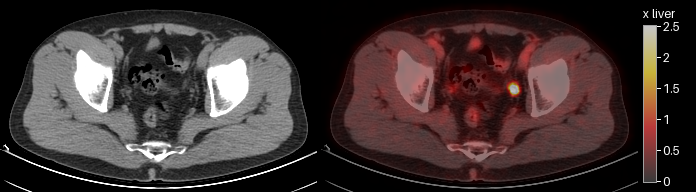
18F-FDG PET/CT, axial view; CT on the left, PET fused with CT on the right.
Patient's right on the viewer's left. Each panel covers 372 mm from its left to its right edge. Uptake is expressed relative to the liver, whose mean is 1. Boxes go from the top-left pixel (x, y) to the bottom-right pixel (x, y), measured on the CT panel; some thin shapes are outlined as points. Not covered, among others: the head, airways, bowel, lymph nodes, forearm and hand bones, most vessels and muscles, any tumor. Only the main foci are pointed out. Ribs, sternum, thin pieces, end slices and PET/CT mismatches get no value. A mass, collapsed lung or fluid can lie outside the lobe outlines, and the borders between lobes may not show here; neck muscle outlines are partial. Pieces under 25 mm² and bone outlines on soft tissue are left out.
The slice passes through the pelvis.
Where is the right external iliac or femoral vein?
At (113, 45) to (123, 59).
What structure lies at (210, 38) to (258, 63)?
Left iliopsoas, mean uptake 0.3 times the liver's.
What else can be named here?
Right gluteus maximus: (26, 106) to (129, 165); mean uptake 0.2 times the liver's
Left gluteus maximus: (183, 116) to (290, 164); mean uptake 0.2 times the liver's
Left gluteus minimus: outline (258, 64) (262, 65) (264, 80) (261, 95) (248, 111) (233, 115) (250, 89); mean uptake 0.3 times the liver's
Right iliopsoas: (65, 33) to (112, 65); mean uptake 0.4 times the liver's
Left external iliac or femoral vein: (197, 50) to (207, 68)
Sacrum: (126, 142) to (184, 160); mean uptake 0.3 times the liver's
Right gluteus minimus: (56, 55) to (86, 106); mean uptake 0.3 times the liver's
Right external iliac or femoral artery: (107, 39) to (114, 46)
Right ilium and acetabulum: (75, 50) to (111, 111); mean uptake 0.3 times the liver's
Left gluteus medius: (247, 65) to (286, 124); mean uptake 0.2 times the liver's
Left external iliac or femoral artery: (205, 43) to (214, 52)
Left ilium and acetabulum: (207, 59) to (247, 116); mean uptake 0.3 times the liver's
Right gluteus medius: (31, 58) to (64, 119); mean uptake 0.3 times the liver's
Further areas of uptake in the abdomen or pelvis: (188, 84) to (197, 93); peak over 2.5 x liver, where the scale ends.